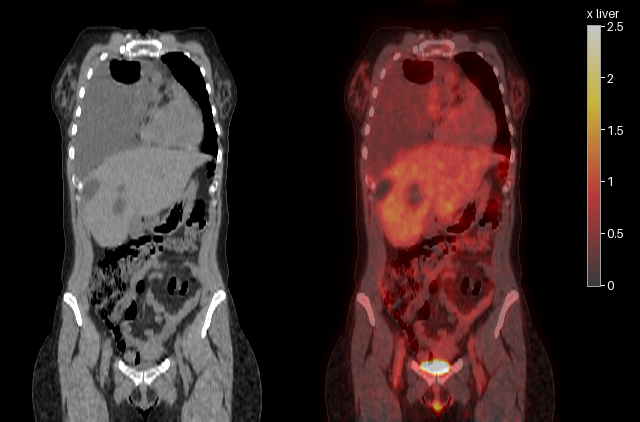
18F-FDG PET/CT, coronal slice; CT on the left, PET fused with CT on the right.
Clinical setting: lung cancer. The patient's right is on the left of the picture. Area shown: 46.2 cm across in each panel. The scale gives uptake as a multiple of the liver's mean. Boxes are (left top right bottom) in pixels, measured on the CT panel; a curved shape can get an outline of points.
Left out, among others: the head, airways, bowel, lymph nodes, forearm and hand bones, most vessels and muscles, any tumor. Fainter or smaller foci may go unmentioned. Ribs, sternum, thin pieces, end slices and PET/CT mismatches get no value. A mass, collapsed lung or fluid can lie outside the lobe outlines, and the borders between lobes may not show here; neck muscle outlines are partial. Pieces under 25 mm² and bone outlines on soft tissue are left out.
The plane lies in the front part of the trunk.
On this slice:
Urinary bladder: (138 363 155 371)
Gallbladder: (128 216 141 237); mean uptake 0.7 times the liver's
Liver: (82 147 205 246); mean uptake on this slice 1.0 times the whole liver's mean
Left lower lobe: (205 147 217 155)
Left upper lobe: outline 167,53 183,53 201,72 212,113 212,124 215,125 215,143 217,146 211,146 210,149 202,149 202,144 205,140 205,113 198,100 189,93 185,84 175,77 168,63 164,62 162,56 166,56; mean uptake 0.2 times the liver's
Stomach: outline 191,178 194,178 197,187 188,218 174,233 154,233 153,230 149,230 147,222 150,219 157,219 160,222 169,212 172,203 175,203 183,191 186,190; mean uptake 0.5 times the liver's
Myocardium: outline 182,106 193,106 194,109 197,109 203,122 203,137 198,146 192,146 191,149 188,146 178,146 172,140 170,133 172,119
Right atrium: (140 94 156 140)
Left ventricle: (178 113 199 143); mean uptake 0.6 times the liver's
Right ventricle: (147 84 190 146); mean uptake 0.7 times the liver's
Left external iliac or femoral artery: (177 338 181 346)
Left femoral artery: (186 366 188 371)
Right external iliac or femoral artery: outline 106,341 109,341 109,343 105,353 103,371 102,374 100,374 103,347
Left external iliac or femoral vein: (175 341 183 371)
Right external iliac or femoral vein: (104 347 111 371)
Left gluteus medius: (216 309 227 340)
Left gluteus minimus: (211 309 221 340); mean uptake 0.3 times the liver's
Right gluteus minimus: (68 309 75 337)
Left iliopsoas: (183 306 208 371); mean uptake 0.3 times the liver's
Right iliopsoas: (81 319 101 368); mean uptake 0.3 times the liver's
Left ilium: outline 218,291 223,291 223,299 212,309 210,324 206,328 204,337 202,337 202,331 214,294 217,294; mean uptake 0.6 times the liver's
Left pubic bone: outline 165,359 168,359 168,368 156,374 150,383 144,383 144,372 149,372 150,369 157,369 158,366 162,366; mean uptake 0.8 times the liver's
Right pubic bone: (119 363 141 383); mean uptake 0.8 times the liver's
Right ilium: (64 294 80 324); mean uptake 0.6 times the liver's
Sternum: (128 41 160 58)
Right ribs: (100 53 106 58) and (88 69 91 77) and (80 88 83 96) and (76 106 80 115) and (72 125 75 133) and (70 147 73 158) and (73 175 80 187)
Left ribs: (184 53 188 55) and (200 69 204 74) and (206 84 210 93) and (212 106 215 115) and (216 125 219 133) and (217 150 221 162) and (211 181 216 190)
Increased uptake in or close to the urinary bladder lies at (128 359 155 374); peak over 2.5 x liver, where the scale ends.